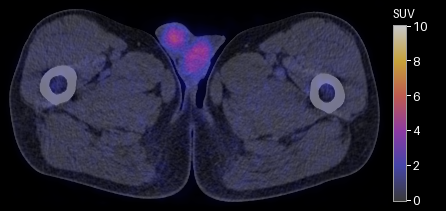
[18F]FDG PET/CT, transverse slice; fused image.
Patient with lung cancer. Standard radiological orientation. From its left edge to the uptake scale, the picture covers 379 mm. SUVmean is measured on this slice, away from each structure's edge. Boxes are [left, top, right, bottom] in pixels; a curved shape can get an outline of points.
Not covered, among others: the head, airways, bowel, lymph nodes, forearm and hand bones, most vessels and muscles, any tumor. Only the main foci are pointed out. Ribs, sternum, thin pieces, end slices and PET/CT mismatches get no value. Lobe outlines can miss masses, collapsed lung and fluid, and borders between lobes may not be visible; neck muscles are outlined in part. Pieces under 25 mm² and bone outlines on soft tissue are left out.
Upper thighs.
Anatomy and uptake:
Left gluteus maximus: [231, 123, 344, 184]; SUVmean 0.5
Right gluteus maximus: [41, 117, 147, 181]; SUVmean 0.5
Left femur: [310, 73, 344, 112]; SUVmean 0.7
Right femur: [40, 65, 76, 104]; SUVmean 0.8
Focal uptake in the region below the hip bones, right of the midline, at [169, 32, 179, 43]: peak SUV 5.0 in this picture. Focal uptake in the region below the hip bones, near the midline, at [189, 47, 204, 58]: peak SUV 4.4 in this picture.